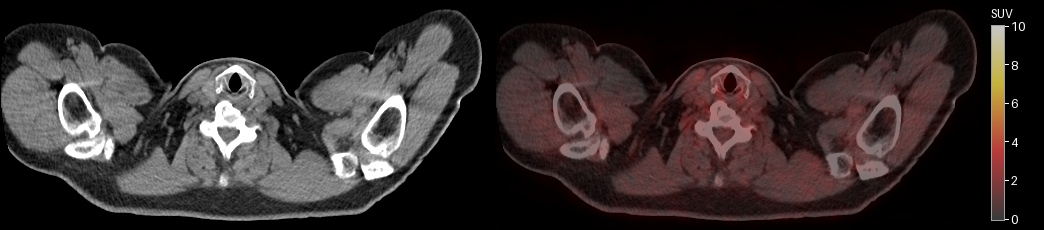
18F-FDG PET/CT, axial slice; CT on the left, PET fused with CT on the right.
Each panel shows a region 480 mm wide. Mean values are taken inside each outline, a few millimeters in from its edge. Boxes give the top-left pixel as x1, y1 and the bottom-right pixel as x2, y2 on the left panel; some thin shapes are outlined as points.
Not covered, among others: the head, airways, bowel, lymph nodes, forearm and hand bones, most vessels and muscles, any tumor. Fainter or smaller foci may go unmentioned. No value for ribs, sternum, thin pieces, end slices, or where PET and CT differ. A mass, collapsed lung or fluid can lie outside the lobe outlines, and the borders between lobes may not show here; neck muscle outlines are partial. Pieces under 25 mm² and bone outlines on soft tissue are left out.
The slice passes through the middle of the neck.
| Structure | Location | Uptake |
|---|---|---|
| right thyroid lobe | x1=204 y1=82 x2=215 y2=100 | - |
| left deep back muscles (part) | x1=234 y1=148 x2=263 y2=180 | SUVmean 0.9 |
| right deep back muscles (part) | x1=189 y1=147 x2=213 y2=175 | SUVmean 0.9 |
| left clavicle | x1=331 y1=153 x2=356 y2=176 | SUVmean 0.5 |
| right clavicle | x1=103 y1=138 x2=113 y2=158 | - |
| left humerus | x1=361 y1=95 x2=405 y2=160 | SUVmean 0.6 |
| right humerus | x1=58 y1=83 x2=100 y2=139 | SUVmean 0.7 |
| left scapula | x1=357 y1=152 x2=391 y2=180 | SUVmean 0.7 |
| right scapula | x1=66 y1=131 x2=105 y2=159 | SUVmean 0.6 |
| cervical vertebrae (parts of two levels) | x1=217 y1=101 x2=239 y2=117 and outline 215,107 219,108 224,121 233,122 242,116 246,127 259,125 254,130 256,137 240,141 228,158 224,157 220,145 211,135 201,132 201,122 215,121 | SUVmean 1.1 |